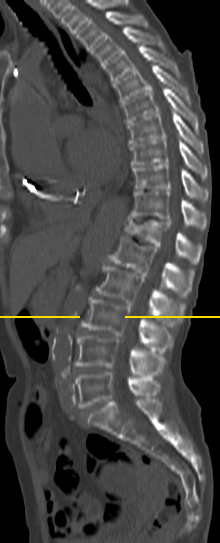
Sagittal CT along the spine; the yellow line, broken over the vertebra, marks the level of the next picture.
The slice is at L3.
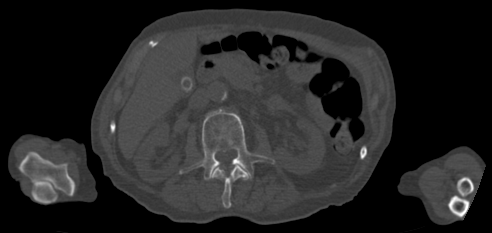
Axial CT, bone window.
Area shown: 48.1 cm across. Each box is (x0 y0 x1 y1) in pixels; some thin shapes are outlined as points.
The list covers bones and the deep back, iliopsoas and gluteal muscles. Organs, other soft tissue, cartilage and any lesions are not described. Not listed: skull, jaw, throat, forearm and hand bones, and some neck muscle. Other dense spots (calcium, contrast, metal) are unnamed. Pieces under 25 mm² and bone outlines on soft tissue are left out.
[{"structure": "part of L2", "location": "(221 178 231 207) and (232 164 244 179) and (212 168 223 177)"}, {"structure": "L3 vertebra", "location": "outline 219,109 240,117 248,152 272,158 275,162 258,160 252,164 251,177 247,177 247,171 240,163 232,163 238,151 228,148 215,152 214,157 220,163 212,169 212,177 205,179 203,167 179,173 204,157 202,123 208,112"}, {"structure": "left 11th rib", "location": "(361 146 366 159)"}, {"structure": "right humerus", "location": "(19 152 74 195)"}, {"structure": "left deep back muscles", "location": "(235 169 292 210)"}, {"structure": "right deep back muscles", "location": "(165 177 220 210)"}, {"structure": "left psoas", "location": "(255 126 269 153)"}, {"structure": "right psoas", "location": "(185 128 200 162)"}]